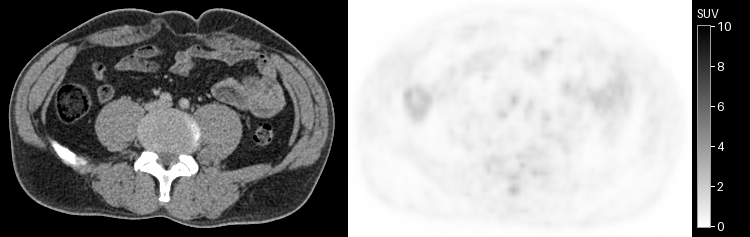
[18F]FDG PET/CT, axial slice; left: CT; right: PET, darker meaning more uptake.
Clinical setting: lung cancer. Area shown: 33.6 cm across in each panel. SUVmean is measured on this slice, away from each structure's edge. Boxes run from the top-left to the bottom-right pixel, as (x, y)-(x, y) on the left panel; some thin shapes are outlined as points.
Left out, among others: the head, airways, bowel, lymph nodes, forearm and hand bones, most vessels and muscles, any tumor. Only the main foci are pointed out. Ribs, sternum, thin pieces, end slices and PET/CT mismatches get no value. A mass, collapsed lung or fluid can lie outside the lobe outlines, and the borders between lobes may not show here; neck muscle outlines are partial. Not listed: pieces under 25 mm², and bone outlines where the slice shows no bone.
Level of the iliac crests.
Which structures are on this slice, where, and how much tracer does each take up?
Structures:
- Left common iliac artery: (179, 99)-(189, 109)
- Right common iliac artery: (159, 93)-(170, 102)
- Left common iliac vein: (160, 103)-(170, 107)
- Right common iliac vein: (146, 100)-(159, 110)
- Left deep back muscles: (174, 171)-(236, 215); SUVmean about 0.6
- Right deep back muscles: (96, 167)-(156, 210); SUVmean about 0.6
- Left psoas: (197, 103)-(239, 156); SUVmean about 0.8
- Right psoas: (97, 99)-(141, 149); SUVmean about 0.6
- Right ilium: outline (49, 139) (55, 140) (62, 147) (84, 160) (84, 164) (73, 166) (63, 161) (51, 146)
- Vertebrae (parts of two levels): (134, 151)-(156, 169) and (180, 156)-(198, 173) and outline (151, 162) (165, 171) (182, 163) (190, 173) (172, 179) (167, 201) (160, 199) (160, 180) (153, 173) (140, 169); SUVmean about 1.4